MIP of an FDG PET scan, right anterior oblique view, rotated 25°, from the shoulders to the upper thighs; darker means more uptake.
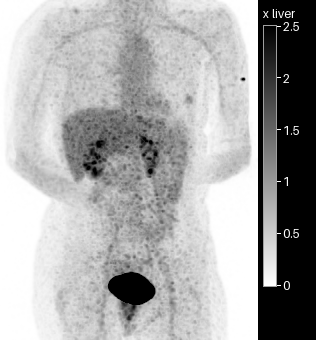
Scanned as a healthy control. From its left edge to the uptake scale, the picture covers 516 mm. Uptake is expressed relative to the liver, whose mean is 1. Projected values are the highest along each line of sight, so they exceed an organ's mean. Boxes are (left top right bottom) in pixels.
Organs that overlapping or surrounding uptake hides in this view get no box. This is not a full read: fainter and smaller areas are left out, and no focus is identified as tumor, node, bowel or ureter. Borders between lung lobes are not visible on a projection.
| Structure | Location | Uptake |
|---|---|---|
| heart | (117 71 176 125) | peak uptake 1.5 times the liver's mean |
| liver | (63 109 162 186) | projected value about 1.4 x the liver's mean |
| left kidney | (134 130 166 184) | peak above 2.5 times the liver's mean, the top of the scale |
| right kidney | (76 132 118 183) | peak above 2.5 times the liver's mean, the top of the scale |
| urinary bladder | (107 271 157 305) | peak above 2.5 times the liver's mean, the top of the scale |